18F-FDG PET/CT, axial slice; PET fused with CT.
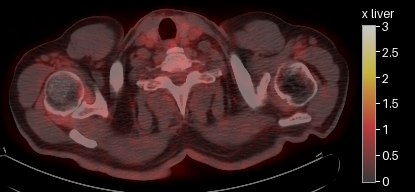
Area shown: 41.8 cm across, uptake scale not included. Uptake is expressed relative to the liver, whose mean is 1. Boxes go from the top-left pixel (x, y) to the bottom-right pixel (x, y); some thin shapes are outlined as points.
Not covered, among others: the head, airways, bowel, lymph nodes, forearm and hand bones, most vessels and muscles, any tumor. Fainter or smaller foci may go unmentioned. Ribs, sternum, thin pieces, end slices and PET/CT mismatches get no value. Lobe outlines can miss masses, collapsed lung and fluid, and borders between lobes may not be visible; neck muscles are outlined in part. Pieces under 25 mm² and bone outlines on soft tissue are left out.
Level of the thoracic inlet.
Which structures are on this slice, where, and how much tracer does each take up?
The left lobe of the thyroid is at (179, 23) to (188, 37). Right lobe of the thyroid at (147, 26) to (157, 42). The left paraspinal muscles are at (188, 86) to (209, 119), about 0.3 x liver. Right paraspinal muscles (149, 90) to (175, 122): about 0.4 x liver. The left clavicle is at outline (234, 59) (246, 71) (256, 93) (269, 100) (268, 102) (257, 108) (248, 103) (235, 75). Right clavicle at (111, 65) to (122, 90). Left humerus, (274, 62) to (316, 106), about 0.2 x liver. The right humerus is at (44, 71) to (83, 116), about 0.2 x liver. Left scapula: (280, 112) to (309, 125) and (255, 74) to (271, 100). The right scapula is at (71, 92) to (107, 118) and (69, 129) to (95, 147), about 0.4 x liver. The vertebrae (parts of three levels) are at (168, 47) to (182, 52) and (157, 52) to (199, 71) and outline (192, 72) (207, 72) (214, 80) (191, 86) (183, 113) (168, 88) (144, 88) (147, 80) (158, 77) (165, 77) (173, 85) (180, 87), about 0.6 x liver. Right rib: (137, 80) to (145, 85). Left rib: (208, 70) to (221, 76).